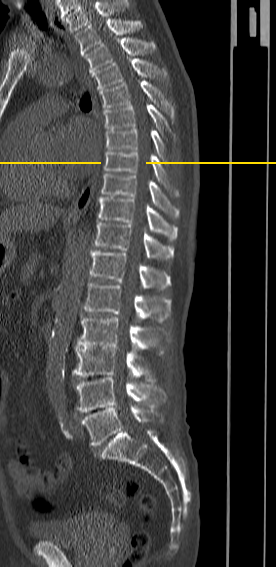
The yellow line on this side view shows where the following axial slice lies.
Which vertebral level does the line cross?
Level: T8.
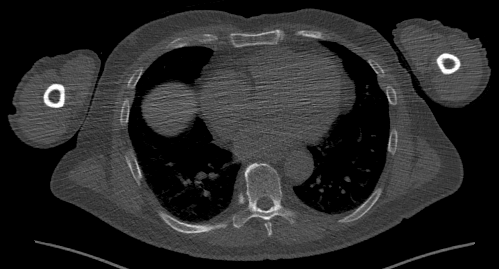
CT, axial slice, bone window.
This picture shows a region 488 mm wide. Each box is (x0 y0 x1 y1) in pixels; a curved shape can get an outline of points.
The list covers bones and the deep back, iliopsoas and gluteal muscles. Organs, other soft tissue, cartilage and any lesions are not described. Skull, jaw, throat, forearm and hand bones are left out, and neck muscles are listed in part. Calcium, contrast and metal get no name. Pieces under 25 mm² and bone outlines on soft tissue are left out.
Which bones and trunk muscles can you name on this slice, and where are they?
Part of T7 at (265 222 271 234). The T8 vertebra is at (233 163 294 227). Left rib 5 at (368 59 383 75). Left rib 6: (386 86 395 104). Left rib 7 at (388 129 396 152). The left rib 8 is at outline 378,188 381,188 379,196 363,214 356,219 339,221 357,210. Right rib 4 at (169 39 180 50). Right rib 5 at (129 68 143 85). Right rib 6 at (121 99 129 124). Right rib 7 at (126 151 140 182). Right rib 8: outline 160,211 188,225 212,227 213,223 227,219 228,221 225,226 213,229 183,232 167,223 159,215 and (238 194 245 203). The sternum is at (230 30 275 46). The left humerus is at (436 53 460 74). Right humerus: (43 83 65 108). The left paraspinal muscles are at (275 219 318 239). Right paraspinal muscles at (216 220 264 242).